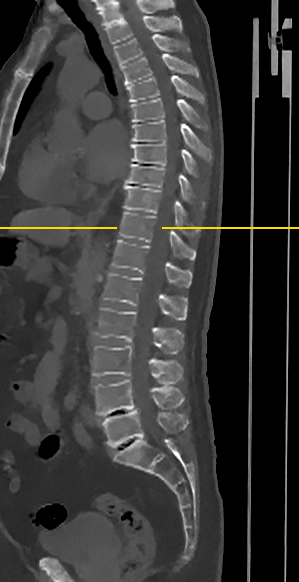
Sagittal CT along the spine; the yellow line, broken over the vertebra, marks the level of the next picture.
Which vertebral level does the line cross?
Level: T11.
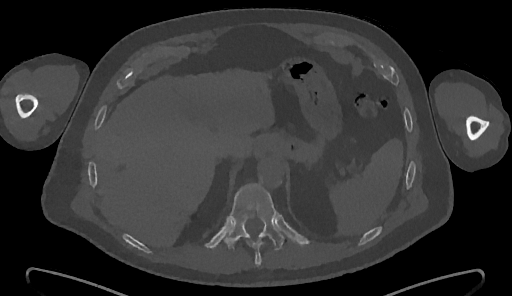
Axial CT, bone window.
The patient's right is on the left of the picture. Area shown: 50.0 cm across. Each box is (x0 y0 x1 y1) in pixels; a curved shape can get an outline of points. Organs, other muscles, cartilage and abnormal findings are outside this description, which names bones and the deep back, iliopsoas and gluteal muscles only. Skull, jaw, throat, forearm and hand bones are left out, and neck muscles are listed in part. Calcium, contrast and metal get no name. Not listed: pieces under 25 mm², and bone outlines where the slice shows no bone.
Structures:
Part of T10: (249 244 261 266)
T11 vertebra: (222 184 284 249)
Left 7th rib: (383 67 397 84)
Left 8th rib: (405 108 411 132)
Left 9th rib: (406 162 414 189)
Left 10th rib: (358 227 380 244)
Left 11th rib: outline 280,215 288,227 305,237 310,243 298,243 283,233 276,223
Right 7th rib: (117 80 121 89)
Right 8th rib: (95 105 105 129)
Right 9th rib: (87 162 96 187)
Right 10th rib: (123 234 151 252)
Right 11th rib: (204 222 229 248)
Left humerus: (467 115 490 140)
Right humerus: (15 92 37 117)
Left deep back muscles: (263 245 327 267)
Right deep back muscles: (188 247 251 269)